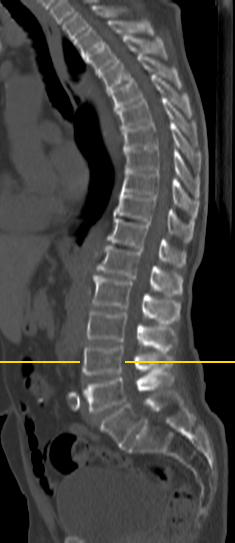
Sagittal CT along the spine; the yellow line, broken over the vertebra, marks the level of the next picture.
Level: L4.
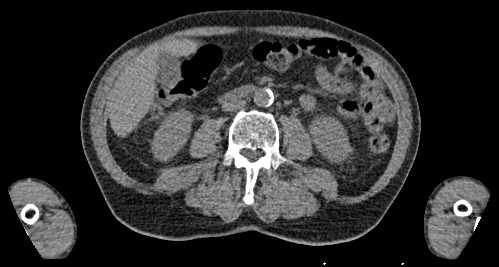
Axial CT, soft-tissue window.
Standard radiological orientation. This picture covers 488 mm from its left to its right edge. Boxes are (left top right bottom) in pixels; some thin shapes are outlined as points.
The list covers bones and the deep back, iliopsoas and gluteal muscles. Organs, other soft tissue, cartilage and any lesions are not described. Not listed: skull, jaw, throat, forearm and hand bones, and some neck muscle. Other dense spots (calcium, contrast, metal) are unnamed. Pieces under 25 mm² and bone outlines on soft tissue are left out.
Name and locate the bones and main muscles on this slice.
On this slice:
L4 vertebra: (225 111 287 203)
Left deep back muscles: (257 171 313 220)
Right deep back muscles: (188 168 244 217)
Left psoas: (282 116 310 160)
Right psoas: (189 119 222 156)